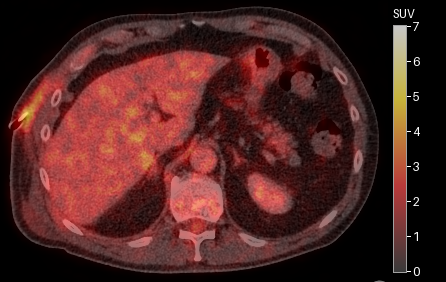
PET/CT with FDG, axial view; PET fused with CT.
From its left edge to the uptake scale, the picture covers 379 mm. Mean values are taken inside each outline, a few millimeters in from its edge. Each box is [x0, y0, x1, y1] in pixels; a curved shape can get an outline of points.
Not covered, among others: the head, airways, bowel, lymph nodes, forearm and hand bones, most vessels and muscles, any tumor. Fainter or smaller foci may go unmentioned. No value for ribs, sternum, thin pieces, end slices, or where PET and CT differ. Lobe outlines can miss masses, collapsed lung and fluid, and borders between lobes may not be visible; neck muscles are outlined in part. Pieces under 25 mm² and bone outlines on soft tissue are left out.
Abdomen.
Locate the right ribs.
At [70, 64, 80, 69] and [51, 90, 60, 106] and [41, 125, 49, 141] and [41, 170, 49, 189] and [64, 221, 83, 235] and [129, 237, 151, 246].
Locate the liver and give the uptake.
At [48, 50, 229, 224]; SUVmean about 2.4.
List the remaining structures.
Vertebra: [170, 177, 221, 223] and outline 181,230 193,234 213,230 213,238 204,238 198,244 200,260 194,260 196,245 190,238 181,238 179,236; SUVmean about 2.4
Left deep back muscles: [202, 236, 263, 263]; SUVmean about 0.8
Portal and splenic vein: [144, 91, 160, 121] and [264, 151, 275, 164]
Right deep back muscles: [125, 241, 192, 261]; SUVmean about 0.9
Left kidney: [248, 174, 290, 213]; SUVmean about 2.4, similar to the liver
Stomach: [244, 47, 280, 110]; SUVmean about 1.7, below the liver
Pancreas: outline 273,122 277,122 284,133 292,136 289,150 297,154 297,163 291,163 287,150 282,152 275,144 270,143 271,134 265,133 262,128
Aorta: [190, 147, 217, 172]; SUVmean about 2.2, similar to the liver
Right adrenal gland: [147, 153, 161, 181]
Inferior vena cava: [156, 137, 180, 150]
Left ribs: [335, 68, 346, 84] and [350, 107, 358, 119] and [355, 151, 361, 172] and [319, 211, 335, 227] and [239, 233, 265, 246]
Left adrenal gland: [233, 150, 243, 166]
There is also increased uptake at [24, 109, 31, 120] (peak SUV 4.7 in this picture), outside the named organs.